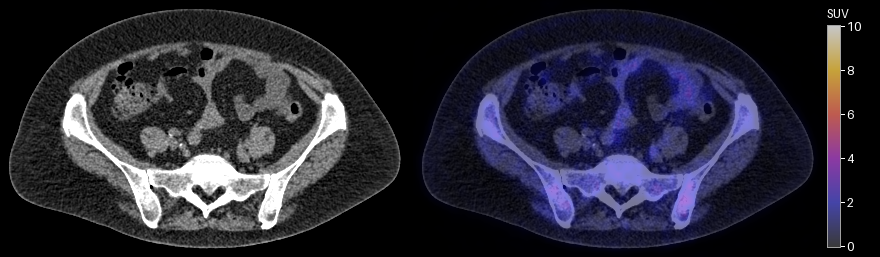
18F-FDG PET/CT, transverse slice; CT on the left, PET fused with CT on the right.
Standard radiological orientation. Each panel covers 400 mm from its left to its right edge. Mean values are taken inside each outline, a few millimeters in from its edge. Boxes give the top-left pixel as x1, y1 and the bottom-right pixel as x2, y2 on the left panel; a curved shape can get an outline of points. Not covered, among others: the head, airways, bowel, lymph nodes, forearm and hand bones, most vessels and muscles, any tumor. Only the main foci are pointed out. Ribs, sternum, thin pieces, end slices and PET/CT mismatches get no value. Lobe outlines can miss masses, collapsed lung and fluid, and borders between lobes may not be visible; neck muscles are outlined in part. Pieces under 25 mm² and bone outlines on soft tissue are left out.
Pelvis.
| Structure | Location | Uptake |
|---|---|---|
| right iliac artery | x1=168 y1=128 x2=176 y2=136 | - |
| left iliac vein | x1=237 y1=148 x2=249 y2=161 | - |
| right iliac vein | x1=170 y1=137 x2=178 y2=148 | - |
| left deep back muscles | x1=213 y1=208 x2=253 y2=230 | SUVmean 0.8 |
| right deep back muscles | x1=165 y1=205 x2=201 y2=229 | SUVmean 0.8 |
| left gluteus maximus | x1=285 y1=210 x2=292 y2=215 | - |
| right gluteus maximus | x1=117 y1=200 x2=136 y2=216 | - |
| left gluteus medius | outline 339,129 346,133 346,144 335,164 301,195 286,199 288,186 300,166 323,140 | SUVmean 0.9 |
| right gluteus medius | outline 65,137 78,140 118,169 132,189 132,196 77,164 66,153 | SUVmean 1.1 |
| left iliacus | outline 319,109 321,119 318,128 306,147 289,164 271,167 271,163 313,124 | SUVmean 0.8 |
| left psoas | x1=245 y1=128 x2=273 y2=155 | SUVmean 0.9 |
| right psoas | x1=142 y1=128 x2=169 y2=152 | SUVmean 0.8 |
| right iliacus | outline 94,128 98,128 105,136 142,160 144,164 133,164 111,152 100,141 | - |
| left ilium | outline 325,93 335,94 341,103 346,127 320,141 302,160 285,183 275,224 262,229 260,205 271,176 295,162 316,135 | SUVmean 2.1 |
| right ilium | outline 76,93 84,96 85,115 93,135 123,162 144,169 150,190 161,208 156,227 143,221 136,196 122,169 92,144 70,133 66,135 63,128 66,103 | SUVmean 2.0 |
| sacrum | x1=148 y1=154 x2=269 y2=216 | SUVmean 1.9 |